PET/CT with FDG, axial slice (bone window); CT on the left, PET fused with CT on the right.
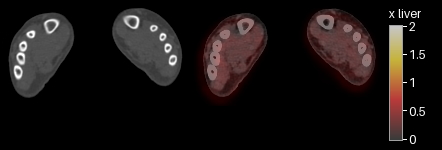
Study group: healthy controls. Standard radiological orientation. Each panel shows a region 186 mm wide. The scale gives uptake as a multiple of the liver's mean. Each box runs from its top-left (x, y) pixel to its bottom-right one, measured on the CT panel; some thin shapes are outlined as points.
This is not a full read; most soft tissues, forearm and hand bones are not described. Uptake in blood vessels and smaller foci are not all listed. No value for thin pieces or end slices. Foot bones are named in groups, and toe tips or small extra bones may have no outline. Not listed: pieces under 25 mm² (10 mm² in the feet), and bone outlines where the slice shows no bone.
Ankle or foot level.
[{"structure": "left metatarsals", "location": "(158, 32) to (176, 66) and (123, 14) to (139, 29) and (149, 24) to (158, 32)"}, {"structure": "right metatarsals", "location": "outline (32, 29) (36, 34) (28, 41) (22, 76) (17, 80) (13, 68) (18, 46) (26, 33) and (43, 18) to (59, 34)", "uptake": "about 0.2 x liver"}]